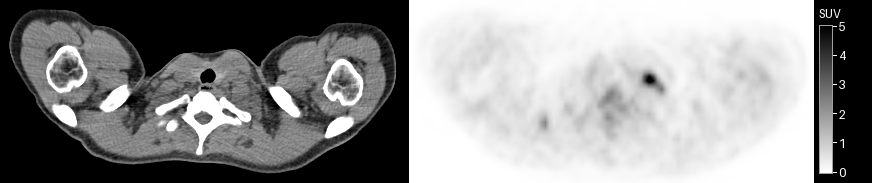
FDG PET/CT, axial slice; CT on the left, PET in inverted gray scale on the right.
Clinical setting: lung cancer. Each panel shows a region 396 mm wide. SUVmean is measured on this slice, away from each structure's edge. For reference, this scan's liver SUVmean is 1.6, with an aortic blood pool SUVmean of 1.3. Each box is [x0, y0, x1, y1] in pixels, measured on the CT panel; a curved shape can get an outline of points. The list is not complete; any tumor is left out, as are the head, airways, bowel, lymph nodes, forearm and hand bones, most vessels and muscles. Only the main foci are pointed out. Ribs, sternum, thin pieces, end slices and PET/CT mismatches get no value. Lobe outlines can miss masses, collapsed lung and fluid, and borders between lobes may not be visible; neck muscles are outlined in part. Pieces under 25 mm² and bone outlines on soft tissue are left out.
The slice passes through the thoracic inlet.
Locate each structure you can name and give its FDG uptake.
Anatomy and uptake:
- Left lobe of the thyroid: [209, 63, 225, 83]
- Right lobe of the thyroid: [192, 63, 208, 80]
- Left paraspinal muscles: [207, 128, 237, 150]; mean SUV 0.6
- Right paraspinal muscles: [168, 126, 197, 147]; mean SUV 0.7
- Left clavicle: [269, 86, 300, 116]; mean SUV 0.6
- Right clavicle: [101, 85, 130, 111]; mean SUV 0.7
- Left humerus: [323, 59, 362, 106]; mean SUV 0.9
- Right humerus: [46, 45, 87, 93]; mean SUV 0.5
- Left scapula: [325, 117, 352, 138]; mean SUV 0.5
- Right scapula: [53, 105, 76, 127]; mean SUV 0.7
- Vertebrae (parts of two levels): outline 197,93 210,93 223,115 241,122 214,127 202,141 199,154 199,135 182,118 and [166, 121, 176, 129]; mean SUV 1.7
- Right ribs: [156, 97, 186, 113] and [158, 118, 166, 124]
- Left rib: [242, 113, 249, 121]
A focus of increased uptake lies in the lower neck, left of the midline, at [234, 73, 249, 86]; peak above the display maximum of SUV 5.